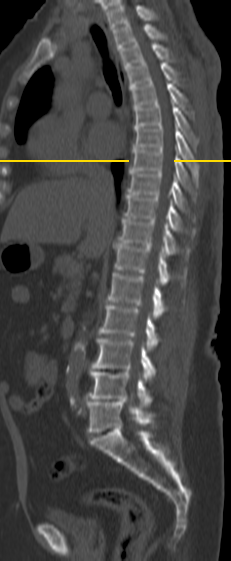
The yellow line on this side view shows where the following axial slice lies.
Level: T8.
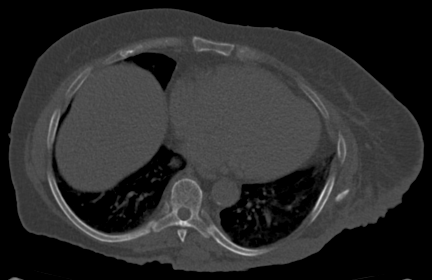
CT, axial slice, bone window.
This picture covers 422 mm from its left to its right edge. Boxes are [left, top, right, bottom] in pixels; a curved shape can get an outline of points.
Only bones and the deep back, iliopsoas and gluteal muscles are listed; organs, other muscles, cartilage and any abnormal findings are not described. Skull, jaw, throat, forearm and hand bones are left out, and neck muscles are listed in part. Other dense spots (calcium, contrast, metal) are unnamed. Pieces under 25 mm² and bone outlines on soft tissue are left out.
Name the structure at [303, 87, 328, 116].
Left 5th rib.
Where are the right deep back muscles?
At [145, 228, 177, 246].
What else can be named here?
Left deep back muscles: [186, 231, 219, 255]
Left 7th rib: outline 331,177 333,177 333,184 327,200 316,217 308,224 311,221 311,213 318,197
Left 6th rib: [337, 134, 345, 164]
Right 7th rib: [48, 110, 59, 149]
Sternum: [192, 37, 233, 55]
Left scapula: [337, 191, 347, 200]
T8 vertebra: [154, 179, 208, 237]
Right 8th rib: outline 48,174 53,177 71,212 100,233 111,236 131,233 158,218 152,229 139,237 122,241 98,240 80,229 64,213 52,192 and [161, 203, 168, 214]
Right 6th rib: [66, 70, 87, 96]
Left 8th rib: outline 208,222 241,248 267,250 254,255 234,252 215,240 208,230 and [201, 209, 208, 220]
Part of T7: [177, 228, 185, 240]
Right 5th rib: [104, 51, 121, 61]